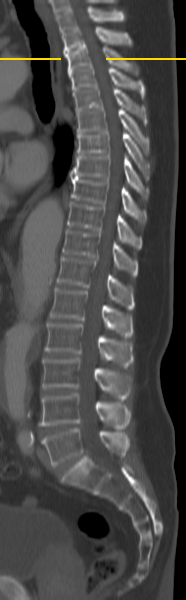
Sagittal CT along the spine; the yellow line, broken over the vertebra, marks the level of the next picture.
The line crosses the T3 vertebral body.
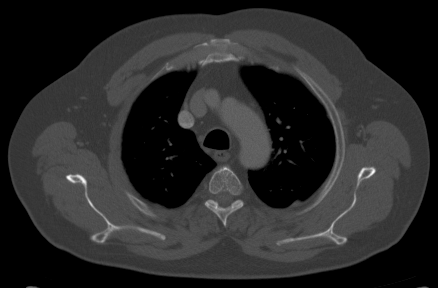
Axial CT, bone window.
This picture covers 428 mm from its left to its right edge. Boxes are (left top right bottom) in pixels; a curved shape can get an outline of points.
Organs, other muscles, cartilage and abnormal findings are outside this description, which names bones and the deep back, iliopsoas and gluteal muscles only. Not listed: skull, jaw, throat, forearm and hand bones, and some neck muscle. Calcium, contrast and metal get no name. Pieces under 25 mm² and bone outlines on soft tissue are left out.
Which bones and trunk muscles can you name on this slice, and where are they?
On this slice:
- T3 vertebra: (208 167 241 195) and outline 207,200 215,202 217,207 222,208 229,207 241,200 243,206 228,213 224,224 213,210 205,206
- Left 3rd rib: outline 297,70 313,80 330,100 340,119 344,142 343,161 337,178 315,206 300,213 321,195 333,172 338,145 324,102
- Right 2nd rib: (151 67 165 79)
- Right 3rd rib: (127 193 155 216)
- Sternum: (201 39 237 65)
- Left scapula: outline 369,166 375,169 374,173 359,184 353,206 333,226 336,234 346,238 345,242 339,244 327,237 316,236 278,243 286,238 327,229 350,206 357,175 363,167
- Right scapula: outline 68,174 85,178 88,197 111,223 132,224 156,231 164,237 124,228 113,231 101,242 93,240 91,237 102,231 106,223 87,201 84,188 70,182 66,178
- Left deep back muscles: (230 211 258 235)
- Right deep back muscles: (185 211 218 238)